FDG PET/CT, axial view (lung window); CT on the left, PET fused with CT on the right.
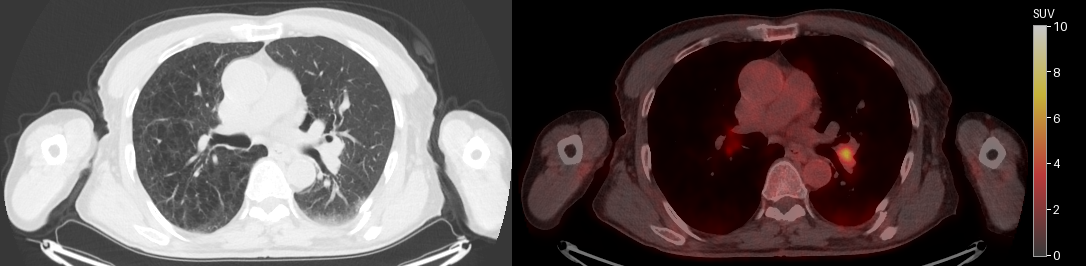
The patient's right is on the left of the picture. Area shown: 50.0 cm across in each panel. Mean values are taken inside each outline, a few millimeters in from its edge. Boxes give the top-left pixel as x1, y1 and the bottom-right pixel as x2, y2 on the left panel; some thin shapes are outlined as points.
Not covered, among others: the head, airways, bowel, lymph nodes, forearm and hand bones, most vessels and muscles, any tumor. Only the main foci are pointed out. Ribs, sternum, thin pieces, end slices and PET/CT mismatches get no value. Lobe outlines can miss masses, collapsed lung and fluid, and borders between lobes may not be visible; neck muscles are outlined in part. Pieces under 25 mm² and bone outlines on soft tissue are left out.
Thoracic level.
| Structure | Location | Uptake |
|---|---|---|
| left lower lobe | x1=294 y1=163 x2=374 y2=225 | SUVmean 1.1 |
| right lower lobe | outline 254,145 265,146 267,154 254,161 239,210 217,230 198,233 198,229 207,225 220,210 224,194 220,184 221,171 228,167 237,151 248,151 | SUVmean 0.6 |
| left upper lobe | x1=264 y1=35 x2=394 y2=185 | SUVmean 0.5 |
| right upper lobe | x1=132 y1=41 x2=263 y2=231 | SUVmean 0.5 |
| aorta | x1=224 y1=60 x2=265 y2=102 and x1=288 y1=158 x2=314 y2=188 | SUVmean 1.9 |
| pulmonary artery | x1=247 y1=71 x2=296 y2=128 and x1=327 y1=147 x2=338 y2=167 | SUVmean 1.8 away from the focus |
| left deep back muscles | x1=275 y1=220 x2=309 y2=241 | SUVmean 0.8 |
| right deep back muscles | x1=229 y1=221 x2=265 y2=241 | SUVmean 0.8 |
| left humerus | x1=463 y1=137 x2=489 y2=168 | SUVmean 0.4 |
| right humerus | x1=42 y1=135 x2=66 y2=164 | SUVmean 0.5 |
| left scapula | x1=365 y1=227 x2=380 y2=238 | - |
| right scapula | x1=135 y1=226 x2=168 y2=244 | - |
| sternum | x1=248 y1=24 x2=280 y2=40 | - |
| vertebra | x1=247 y1=162 x2=288 y2=200 and x1=249 y1=209 x2=288 y2=220 | SUVmean 1.7 |
| right ribs | x1=158 y1=43 x2=184 y2=63 and x1=126 y1=91 x2=137 y2=117 and x1=126 y1=147 x2=134 y2=180 and x1=149 y1=205 x2=187 y2=240 | - |
| left ribs | x1=351 y1=43 x2=378 y2=67 and x1=393 y1=102 x2=402 y2=128 and x1=384 y1=154 x2=395 y2=182 and x1=349 y1=202 x2=369 y2=233 | - |
Focal uptake at the edge of the pulmonary artery, at x1=322 y1=148 x2=335 y2=161: peak SUV 6.6 in this picture.